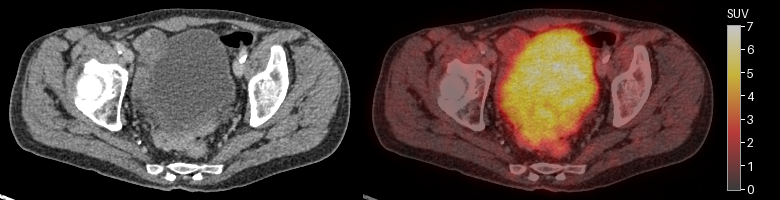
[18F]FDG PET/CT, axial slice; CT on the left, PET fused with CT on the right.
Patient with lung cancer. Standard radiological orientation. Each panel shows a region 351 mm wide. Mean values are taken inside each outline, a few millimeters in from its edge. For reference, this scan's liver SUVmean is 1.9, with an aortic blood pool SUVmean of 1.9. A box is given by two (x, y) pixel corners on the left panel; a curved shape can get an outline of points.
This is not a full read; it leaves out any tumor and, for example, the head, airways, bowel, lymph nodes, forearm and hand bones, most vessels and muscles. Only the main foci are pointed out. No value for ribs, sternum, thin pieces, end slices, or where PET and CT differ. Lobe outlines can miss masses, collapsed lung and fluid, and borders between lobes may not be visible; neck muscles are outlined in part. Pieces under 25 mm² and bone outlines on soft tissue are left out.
Pelvic level.
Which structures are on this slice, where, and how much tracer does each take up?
[{"structure": "urinary bladder", "location": "(136, 30)-(234, 114)", "uptake": "peak SUV 6.7 in this picture"}, {"structure": "left external iliac artery", "location": "(239, 49)-(247, 61)"}, {"structure": "right external iliac or femoral artery", "location": "(114, 42)-(124, 52)"}, {"structure": "left external iliac vein", "location": "(233, 58)-(243, 75)"}, {"structure": "right external iliac or femoral vein", "location": "(122, 49)-(133, 61)"}, {"structure": "left gluteus maximus", "location": "outline (325, 115) (326, 132) (315, 145) (270, 158) (243, 171) (230, 171) (245, 153) (268, 141) (290, 138) (303, 132)", "uptake": "SUVmean 0.7"}, {"structure": "right gluteus maximus", "location": "outline (27, 102) (45, 126) (71, 135) (86, 136) (126, 153) (143, 171) (133, 172) (92, 155) (40, 142) (28, 128)", "uptake": "SUVmean 0.6"}, {"structure": "left gluteus medius", "location": "outline (314, 50) (323, 52) (335, 70) (335, 95) (329, 111) (312, 125) (283, 135) (271, 135) (277, 122) (296, 110) (313, 89) (317, 80) (311, 69)", "uptake": "SUVmean 0.8"}, {"structure": "right gluteus medius", "location": "(27, 56)-(66, 128)", "uptake": "SUVmean 0.7"}, {"structure": "left gluteus minimus", "location": "outline (294, 47) (307, 50) (309, 83) (292, 109) (283, 117) (276, 118) (274, 116) (293, 85)", "uptake": "SUVmean 0.7"}, {"structure": "right gluteus minimus", "location": "outline (57, 62) (62, 88) (73, 105) (84, 113) (86, 120) (71, 114) (51, 89) (50, 78)", "uptake": "SUVmean 0.8"}, {"structure": "left iliopsoas", "location": "(247, 30)-(292, 74)", "uptake": "SUVmean 1.2"}, {"structure": "right iliopsoas", "location": "(77, 33)-(116, 61)", "uptake": "SUVmean 1.3"}, {"structure": "left ilium", "location": "(248, 46)-(287, 126)", "uptake": "SUVmean 1.1"}, {"structure": "right ilium and acetabulum", "location": "(76, 59)-(127, 129)", "uptake": "SUVmean 0.8"}, {"structure": "sacrum", "location": "(165, 163)-(221, 180) and (147, 164)-(163, 174)"}, {"structure": "right femur", "location": "(74, 75)-(101, 98)"}]
On PET there is increased uptake at (141, 31)-(231, 138), in or next to the urinary bladder (peak SUV 6.7 in this picture).